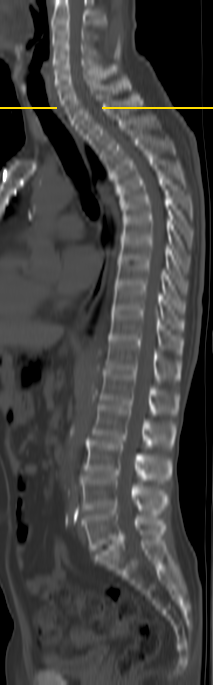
Sagittal CT along the spine; the yellow line, broken over the vertebra, marks the level of the next picture.
The line crosses the C7 vertebral body.
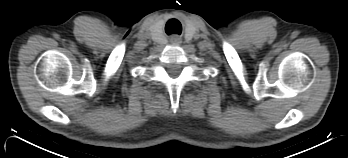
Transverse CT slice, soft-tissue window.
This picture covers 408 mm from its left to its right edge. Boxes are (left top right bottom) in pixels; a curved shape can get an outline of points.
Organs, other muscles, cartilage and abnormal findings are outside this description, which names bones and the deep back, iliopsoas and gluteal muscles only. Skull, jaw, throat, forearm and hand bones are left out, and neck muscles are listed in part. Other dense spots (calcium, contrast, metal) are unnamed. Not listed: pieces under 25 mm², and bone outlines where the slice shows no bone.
On this slice:
- C7 vertebra: (144 46 202 62)
- Part of T1: outline 145,67 160,67 171,79 176,79 186,67 197,67 204,69 208,77 188,80 180,89 174,111 167,86 159,80 141,78
- Left 1st rib: (204 67 218 75)
- Right 1st rib: (130 66 145 75)
- Left clavicle: outline 225,44 228,44 236,53 250,91 243,88 232,68 225,53
- Right clavicle: (105 46 123 78)
- Left humerus: (278 52 313 95)
- Right humerus: (34 50 72 92)
- Left scapula: (253 70 293 99) and (277 109 303 127)
- Right scapula: (60 68 96 95) and (41 105 68 122)
- Left deep back muscles: (181 86 203 113)
- Right deep back muscles: (144 83 167 111)